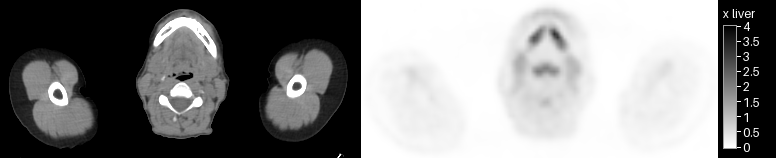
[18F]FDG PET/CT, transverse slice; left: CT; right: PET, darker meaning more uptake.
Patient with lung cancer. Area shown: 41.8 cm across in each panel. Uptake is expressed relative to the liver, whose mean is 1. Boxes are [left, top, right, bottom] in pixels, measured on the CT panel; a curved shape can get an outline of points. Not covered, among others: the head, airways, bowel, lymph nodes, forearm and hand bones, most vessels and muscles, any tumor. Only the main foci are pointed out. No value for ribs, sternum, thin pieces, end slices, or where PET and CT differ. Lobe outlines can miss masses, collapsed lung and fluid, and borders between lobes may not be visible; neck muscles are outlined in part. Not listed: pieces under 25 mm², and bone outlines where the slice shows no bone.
Level of the middle cervical spine.
Anatomy and uptake:
- Left humerus: [287, 74, 306, 97]; mean uptake 0.3 times the liver's
- Right humerus: [49, 82, 67, 105]; mean uptake 0.2 times the liver's
- Cervical vertebrae (parts of two levels): [171, 83, 190, 96] and [159, 95, 175, 111] and [188, 99, 201, 109]
Focal uptake at the level of the middle of the neck, over 4 cm in front of the spine, at [188, 28, 204, 48]: peak uptake 3.2 times the liver's mean. A focus of increased uptake lies at the level of the middle of the neck, over 4 cm in front of the spine, near the midline, at [168, 27, 183, 45]; peak uptake 2.6 times the liver's mean. Focal uptake at the level of the middle of the neck, near the midline, in front of the spine, at [172, 64, 197, 75]: peak uptake 2.0 times the liver's mean.